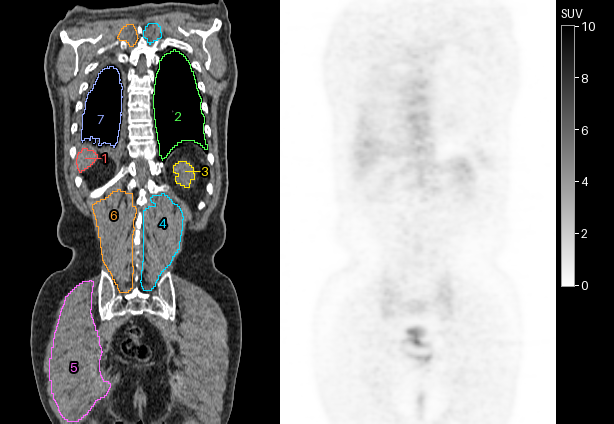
[18F]FDG PET/CT, coronal view; CT on the left, PET in inverted gray scale on the right.
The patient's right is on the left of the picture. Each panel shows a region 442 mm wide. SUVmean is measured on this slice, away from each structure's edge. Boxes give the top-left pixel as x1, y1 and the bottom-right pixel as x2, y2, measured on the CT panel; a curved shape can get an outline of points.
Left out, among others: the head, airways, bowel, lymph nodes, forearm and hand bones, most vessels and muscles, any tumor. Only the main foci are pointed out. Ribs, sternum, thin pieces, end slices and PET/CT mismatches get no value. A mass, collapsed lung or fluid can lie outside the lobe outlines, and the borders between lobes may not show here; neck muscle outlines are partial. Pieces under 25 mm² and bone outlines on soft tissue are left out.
The plane lies in the back part of the trunk.
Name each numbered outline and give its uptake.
1: liver, SUVmean 2.0
2: left lower lobe, SUVmean 0.5
3: left kidney, SUVmean 2.2
4: left deep back muscles, SUVmean 0.6
5: right gluteus maximus, SUVmean 0.5
6: right deep back muscles, SUVmean 0.6
7: right lower lobe, SUVmean 1.0
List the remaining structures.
Left gluteus maximus: x1=173 y1=280 x2=226 y2=419; SUVmean 0.5
Left ilium: x1=158 y1=272 x2=174 y2=318; SUVmean 1.6
Right ilium: x1=98 y1=270 x2=113 y2=320; SUVmean 1.3
Sacrum: x1=109 y1=287 x2=167 y2=318; SUVmean 1.4
Left scapula: outline 215,19 218,19 220,21 220,25 216,31 213,31 212,33 209,33 204,41 204,48 207,51 209,56 209,63 207,68 206,67 206,62 208,59 208,54 205,52 203,48 203,39 200,37 198,33 190,33 186,37 183,33 180,33 178,28 179,26 185,32 188,32 191,28 192,30 202,30 203,32 205,32 206,30 208,30 209,28 212,27 212,24; SUVmean 0.5
Right scapula: outline 62,30 73,41 82,38 94,39 101,34 101,37 94,44 89,40 84,40 78,45 76,49 77,70 75,74 76,54 71,45 63,42 60,37; SUVmean 0.7
Vertebrae (parts of 13 levels): x1=137 y1=28 x2=141 y2=33 and x1=137 y1=38 x2=145 y2=46 and x1=130 y1=39 x2=162 y2=55 and x1=120 y1=41 x2=125 y2=50 and x1=130 y1=54 x2=138 y2=65 and x1=146 y1=54 x2=150 y2=67 and x1=147 y1=69 x2=149 y2=72 and x1=129 y1=75 x2=150 y2=91 and x1=128 y1=92 x2=149 y2=106 and x1=128 y1=109 x2=150 y2=123 and x1=128 y1=124 x2=153 y2=140 and x1=128 y1=141 x2=155 y2=157 and x1=129 y1=161 x2=134 y2=173 and x1=149 y1=161 x2=153 y2=173 and x1=128 y1=178 x2=133 y2=188 and x1=148 y1=180 x2=168 y2=192 and x1=137 y1=189 x2=145 y2=203 and x1=136 y1=212 x2=141 y2=226 and x1=134 y1=231 x2=138 y2=243; SUVmean 2.0
Right ribs: x1=98 y1=49 x2=103 y2=53 and x1=118 y1=54 x2=127 y2=61 and x1=85 y1=64 x2=95 y2=74 and x1=128 y1=69 x2=131 y2=80 and x1=79 y1=83 x2=86 y2=93 and x1=76 y1=101 x2=81 y2=112 and x1=71 y1=124 x2=76 y2=134 and x1=70 y1=146 x2=74 y2=157 and outline 121,169 126,169 127,172 118,177 111,185 104,188 99,196 90,196 90,193 95,189 103,188 108,184 and x1=75 y1=176 x2=80 y2=187
Left ribs: x1=164 y1=38 x2=191 y2=52 and x1=152 y1=54 x2=158 y2=63 and x1=192 y1=62 x2=200 y2=72 and x1=150 y1=71 x2=153 y2=80 and x1=198 y1=83 x2=204 y2=93 and x1=202 y1=103 x2=207 y2=113 and x1=205 y1=126 x2=209 y2=136 and x1=208 y1=154 x2=212 y2=164 and x1=155 y1=163 x2=160 y2=173 and x1=208 y1=184 x2=211 y2=192 and x1=199 y1=203 x2=204 y2=209
There is also increased uptake at x1=129 y1=330 x2=138 y2=344 (peak SUV 5.2 in this picture).